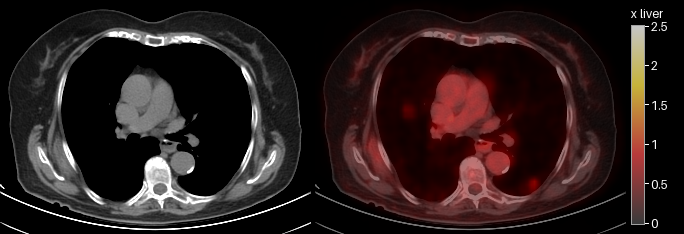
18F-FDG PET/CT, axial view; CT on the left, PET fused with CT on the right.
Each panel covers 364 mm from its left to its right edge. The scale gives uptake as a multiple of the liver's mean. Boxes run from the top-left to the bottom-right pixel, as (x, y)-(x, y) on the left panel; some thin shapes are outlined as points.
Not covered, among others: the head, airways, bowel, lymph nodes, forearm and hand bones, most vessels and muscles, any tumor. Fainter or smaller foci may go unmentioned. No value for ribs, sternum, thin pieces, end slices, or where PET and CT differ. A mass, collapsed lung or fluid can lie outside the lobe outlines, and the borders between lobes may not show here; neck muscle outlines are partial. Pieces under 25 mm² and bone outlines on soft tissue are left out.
Thoracic level.
On this slice:
- Left lower lobe: (179, 125)-(250, 195) and (178, 146)-(188, 150); mean uptake 0.2 times the liver's
- Right lower lobe: (82, 138)-(159, 200); mean uptake 0.2 times the liver's
- Left upper lobe: (141, 43)-(250, 134); mean uptake 0.1 times the liver's
- Right upper lobe: (61, 38)-(150, 169); mean uptake 0.2 times the liver's
- Aorta: (122, 74)-(150, 105) and (170, 151)-(195, 174); mean uptake 0.7 times the liver's
- Pulmonary artery: (127, 81)-(172, 131) and (191, 139)-(197, 144); mean uptake 0.7 times the liver's
- Left deep back muscles: (165, 199)-(189, 210)
- Right deep back muscles: (135, 200)-(157, 211)
- Left scapula: (247, 152)-(275, 183)
- Right scapula: (38, 148)-(63, 179)
- Sternum: (145, 35)-(165, 46)
- Vertebrae (parts of two levels): outline (156, 158) (163, 160) (169, 169) (170, 187) (184, 196) (187, 202) (167, 196) (162, 199) (149, 197) (137, 204) (149, 188) (145, 167) (150, 160) and (158, 200)-(163, 206)
- Right ribs: (58, 74)-(65, 106) and (63, 143)-(74, 169) and (127, 181)-(146, 204) and (86, 189)-(103, 203)
- Left ribs: (242, 67)-(251, 84) and (252, 106)-(256, 127) and (240, 143)-(252, 172) and (173, 184)-(213, 202)